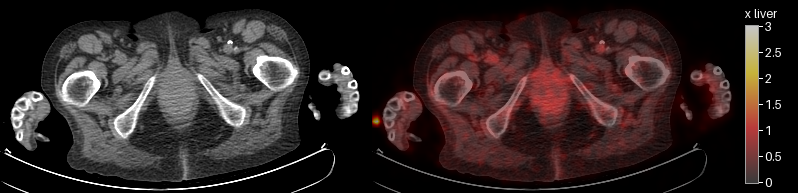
FDG PET/CT, axial view; CT on the left, PET fused with CT on the right.
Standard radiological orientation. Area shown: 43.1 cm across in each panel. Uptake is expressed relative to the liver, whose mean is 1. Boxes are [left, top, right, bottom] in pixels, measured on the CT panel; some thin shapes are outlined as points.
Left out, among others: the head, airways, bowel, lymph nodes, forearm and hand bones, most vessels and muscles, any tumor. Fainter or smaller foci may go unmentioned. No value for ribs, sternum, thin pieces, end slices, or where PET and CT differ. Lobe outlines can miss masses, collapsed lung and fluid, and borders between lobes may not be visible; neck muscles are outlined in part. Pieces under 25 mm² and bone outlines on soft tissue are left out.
Pelvis.
[{"structure": "left gluteus maximus", "location": "outline 279,97 284,97 286,103 279,133 271,142 255,151 223,160 214,160 211,157 210,152 214,148 260,119", "uptake": "mean uptake 0.3 times the liver's"}, {"structure": "right gluteus maximus", "location": "[75, 114, 155, 167]", "uptake": "mean uptake 0.3 times the liver's"}, {"structure": "left iliopsoas", "location": "[245, 49, 259, 61]"}, {"structure": "right iliopsoas", "location": "[90, 62, 104, 74]"}, {"structure": "left inferior pubic (ischiopubic) ramus and ischium", "location": "outline 195,74 202,75 224,98 244,108 246,116 240,126 236,127 225,120", "uptake": "mean uptake 0.5 times the liver's"}, {"structure": "right inferior pubic (ischiopubic) ramus and ischium", "location": "outline 153,76 155,80 137,112 134,127 123,138 114,127 114,119 136,101 147,81", "uptake": "mean uptake 0.4 times the liver's"}, {"structure": "left femur", "location": "[253, 56, 297, 90]", "uptake": "mean uptake 0.2 times the liver's"}, {"structure": "right femur", "location": "[59, 71, 100, 106]", "uptake": "mean uptake 0.3 times the liver's"}]
There is a focus of increased uptake in or next to an elbow, forearm or hand (peak above 3 times the liver's mean, the top of the scale), at [1, 119, 6, 122].